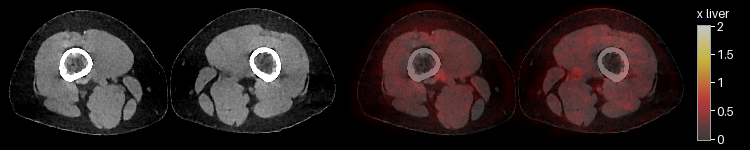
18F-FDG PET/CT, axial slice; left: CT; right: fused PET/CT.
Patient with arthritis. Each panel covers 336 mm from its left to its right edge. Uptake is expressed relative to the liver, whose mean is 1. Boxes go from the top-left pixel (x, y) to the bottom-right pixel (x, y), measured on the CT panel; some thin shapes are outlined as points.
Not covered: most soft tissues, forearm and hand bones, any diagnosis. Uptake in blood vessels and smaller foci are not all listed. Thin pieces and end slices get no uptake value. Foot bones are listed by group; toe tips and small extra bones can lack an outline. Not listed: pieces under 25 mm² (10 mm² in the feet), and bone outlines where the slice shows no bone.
The slice passes through the thighs.
[{"structure": "left femur", "location": "(249, 46) to (280, 82)", "uptake": "mean uptake 0.1 times the liver's"}, {"structure": "right femur", "location": "(59, 47) to (91, 82)", "uptake": "mean uptake 0.1 times the liver's"}]